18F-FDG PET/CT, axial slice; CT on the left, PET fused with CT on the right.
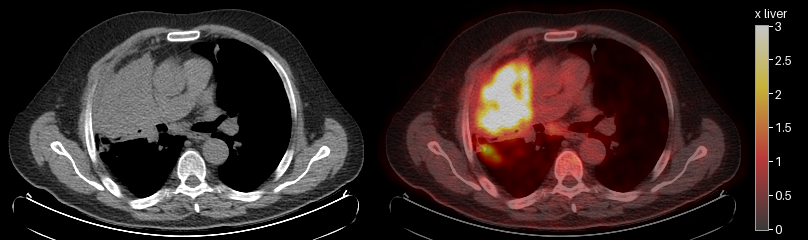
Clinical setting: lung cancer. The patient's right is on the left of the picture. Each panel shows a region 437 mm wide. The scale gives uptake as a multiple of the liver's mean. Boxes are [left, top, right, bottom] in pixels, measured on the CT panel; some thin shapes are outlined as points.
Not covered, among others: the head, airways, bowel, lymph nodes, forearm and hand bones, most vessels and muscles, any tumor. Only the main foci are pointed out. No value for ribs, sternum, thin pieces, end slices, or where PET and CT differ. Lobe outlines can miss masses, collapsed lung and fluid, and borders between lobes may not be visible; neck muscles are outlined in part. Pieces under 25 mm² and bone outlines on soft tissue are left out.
Thoracic level.
Anatomy and uptake:
Lower lobe of the left lung: [213, 109, 290, 190]; about 0.2 x liver
Lower lobe of the right lung: [98, 134, 184, 196]; about 0.5 x liver away from the focus
Middle lobe of the right lung: outline 103,90 104,106 99,113 99,125 114,135 122,135 126,131 135,130 128,135 113,135 112,137 103,138 97,143 97,116
Upper lobe of the left lung: [193, 40, 288, 125]; about 0.2 x liver
Aorta: [153, 66, 183, 94] and [202, 138, 228, 164]; about 0.8 x liver
Pulmonary artery: [158, 61, 208, 120] and [227, 121, 237, 133]; about 0.8 x liver
Left paraspinal muscles: [199, 194, 226, 211]; about 0.4 x liver
Right paraspinal muscles: [164, 195, 191, 213]; about 0.4 x liver
Left scapula: outline 323,146 329,151 326,156 314,160 307,171 293,183 275,192 273,191 278,186 293,181 300,176 306,170 311,159
Right scapula: outline 56,141 68,153 80,174 86,179 101,185 104,189 99,189 83,179 76,172 70,159 52,148 51,144
Sternum: [167, 31, 199, 41]
Vertebrae (parts of two levels): [167, 151, 219, 197] and [195, 204, 198, 211]; about 1.1 x liver
Right ribs: [86, 113, 95, 161] and [105, 179, 120, 196] and [133, 193, 161, 208]
Left ribs: outline 267,55 281,67 286,75 294,99 295,114 291,111 281,77 and [276, 152, 291, 178] and [231, 190, 258, 200]
An area of increased uptake lies in the chest, right of the midline, next to the middle lobe of the right lung and the lower lobe of the right lung, covering [99, 62, 155, 137]; peak above the display maximum of 3 x liver. A focus of increased uptake lies at the edge of the lower lobe of the right lung, at [102, 144, 123, 161]; up to 2.5 x liver.